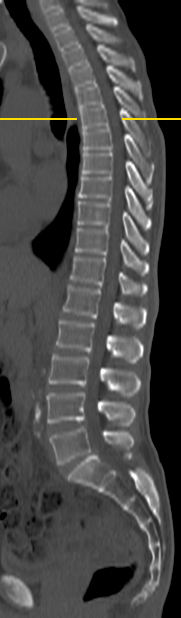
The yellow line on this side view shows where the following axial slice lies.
The slice is at T6.
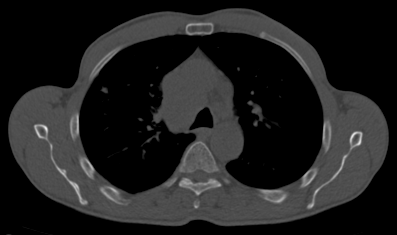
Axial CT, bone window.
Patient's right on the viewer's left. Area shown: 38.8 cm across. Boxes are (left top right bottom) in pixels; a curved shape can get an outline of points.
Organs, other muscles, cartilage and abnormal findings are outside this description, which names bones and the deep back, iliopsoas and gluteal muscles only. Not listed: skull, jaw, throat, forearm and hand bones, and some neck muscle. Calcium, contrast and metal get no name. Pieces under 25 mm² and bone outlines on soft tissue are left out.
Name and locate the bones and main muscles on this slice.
Part of T5: (193 199 199 208). T6: (181 141 215 172) and (180 179 220 194). Left rib 3 at (261 33 311 78). The left rib 4 is at (323 121 329 152). The left rib 5 is at (300 169 316 188). The left rib 6 is at (256 189 286 201). The left rib 7 is at (218 166 222 174). Right rib 3 at (90 48 118 80). Right rib 4 at (70 115 78 140). The right rib 5 is at (79 158 94 178). Right rib 6 at (101 187 128 204). Right rib 7: (164 167 181 186). The sternum is at (185 22 213 34). Left scapula at outline 354,131 362,133 360,144 350,151 341,170 317,192 313,205 308,208 314,191 339,168 343,156 349,149 349,138. Right scapula at outline 36,124 47,127 53,159 78,185 85,204 80,202 74,188 54,165 49,144 35,132. The left paraspinal muscles are at (203 190 240 209). The right paraspinal muscles are at (160 190 192 209).